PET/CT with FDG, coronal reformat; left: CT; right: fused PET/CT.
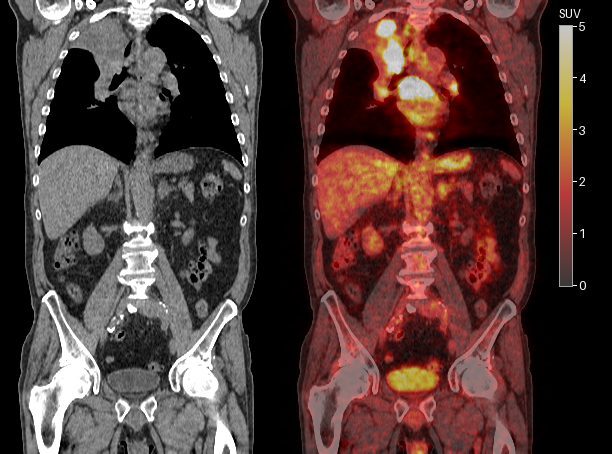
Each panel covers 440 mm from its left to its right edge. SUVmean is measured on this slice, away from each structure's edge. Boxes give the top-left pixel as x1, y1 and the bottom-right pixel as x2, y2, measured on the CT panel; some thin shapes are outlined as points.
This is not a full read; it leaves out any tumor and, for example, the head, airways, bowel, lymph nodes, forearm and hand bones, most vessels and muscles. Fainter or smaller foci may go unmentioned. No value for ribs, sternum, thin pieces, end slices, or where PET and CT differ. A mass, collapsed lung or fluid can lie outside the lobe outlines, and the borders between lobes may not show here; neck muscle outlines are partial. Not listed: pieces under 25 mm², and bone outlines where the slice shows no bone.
The plane lies in the middle of the trunk.
| Structure | Location | Uptake |
|---|---|---|
| left adrenal gland | x1=156 y1=180 x2=174 y2=198 | SUVmean 3.0 |
| right adrenal gland | outline 119,180 122,192 120,198 115,205 111,200 108,200 108,197 111,193 118,192 | - |
| urinary bladder | x1=108 y1=368 x2=158 y2=391 | peak SUV 4.3 in this picture |
| left kidney | x1=182 y1=229 x2=192 y2=243 | - |
| right kidney | x1=82 y1=225 x2=103 y2=254 | SUVmean 2.2 |
| liver | x1=38 y1=146 x2=119 y2=239 | SUVmean 2.2 |
| left lower lobe | x1=155 y1=96 x2=241 y2=164 | SUVmean 0.4 |
| right lower lobe | x1=38 y1=49 x2=134 y2=162 | SUVmean 0.4 |
| left upper lobe | x1=147 y1=17 x2=224 y2=102 | SUVmean 0.5 |
| right upper lobe | x1=125 y1=45 x2=129 y2=53 | - |
| pancreas | x1=179 y1=184 x2=193 y2=200 | SUVmean 1.4 |
| spleen | x1=222 y1=159 x2=240 y2=179 | SUVmean 1.4 |
| stomach | x1=154 y1=152 x2=193 y2=173 | SUVmean 3.1; within 1 cm of its outline or inside it: peak SUV 4.8 in this picture |
| left atrium | x1=125 y1=103 x2=149 y2=121 | - |
| aorta | x1=130 y1=146 x2=153 y2=220 and x1=144 y1=49 x2=166 y2=82 | SUVmean 2.2 |
| left iliac artery | x1=153 y1=300 x2=167 y2=314 | SUVmean 1.9 |
| right iliac artery | x1=107 y1=313 x2=122 y2=331 | - |
| left iliac vein | x1=138 y1=300 x2=157 y2=316 | SUVmean 1.7 |
| left external iliac vein | x1=169 y1=340 x2=174 y2=354 | - |
| right iliac vein | x1=116 y1=296 x2=127 y2=314 and x1=99 y1=330 x2=106 y2=342 | SUVmean 1.5 |
| inferior vena cava | x1=114 y1=176 x2=118 y2=185 | - |
| portal and splenic vein | x1=177 y1=180 x2=185 y2=185 | - |
| pulmonary artery | x1=161 y1=73 x2=176 y2=85 | SUVmean 1.9 |
| left gluteus medius | x1=227 y1=319 x2=241 y2=372 | SUVmean 0.9 |
| right gluteus medius | x1=27 y1=306 x2=50 y2=384 | SUVmean 0.7 |
| left gluteus minimus | x1=216 y1=326 x2=230 y2=376 | SUVmean 0.7 |
| right gluteus minimus | outline 51,323 54,323 58,328 59,348 55,359 48,368 47,374 40,382 37,382 50,344 | SUVmean 0.7 |
| left iliopsoas | outline 161,253 184,300 191,330 195,330 202,325 218,306 218,310 209,327 204,330 204,333 194,341 184,354 178,355 175,352 175,341 172,337 168,320 169,311 158,286 158,280 161,275 and x1=205 y1=403 x2=214 y2=414 | SUVmean 0.9 |
| right iliopsoas | outline 115,257 117,267 113,310 110,313 110,318 100,330 92,350 87,350 67,324 60,304 63,304 72,317 78,321 83,321 88,300 | SUVmean 0.8 |
| left ilium and acetabulum | outline 227,298 233,302 236,314 227,320 218,332 217,339 209,353 210,367 193,367 186,374 181,374 178,381 179,389 174,391 169,384 170,368 180,356 187,353 194,346 208,329 | SUVmean 0.7 |
| left pubic bone | x1=139 y1=396 x2=155 y2=421 | SUVmean 1.1 |
| right ilium and acetabulum | outline 48,291 54,291 58,300 59,310 66,324 91,355 97,366 99,385 96,393 92,389 92,379 87,378 82,370 62,369 60,365 62,345 60,344 59,332 45,302 42,301 43,296 | SUVmean 0.9 |
| right pubic bone | x1=115 y1=400 x2=128 y2=421 | SUVmean 0.9 |
| left clavicle | x1=185 y1=0 x2=193 y2=10 | - |
| right clavicle | x1=86 y1=0 x2=94 y2=8 | - |
| left femur | x1=182 y1=366 x2=217 y2=400 and x1=214 y1=413 x2=235 y2=453 | SUVmean 0.5 |
| right femur | x1=29 y1=364 x2=90 y2=453 | SUVmean 0.5 |
| left humerus | x1=207 y1=0 x2=239 y2=18 | SUVmean 0.4 |
| right humerus | x1=36 y1=0 x2=70 y2=20 | SUVmean 0.4 |
| left scapula | x1=199 y1=0 x2=201 y2=5 | - |
| right scapula | x1=75 y1=0 x2=81 y2=8 and x1=53 y1=21 x2=59 y2=23 | - |
| vertebrae (parts of 7 levels) | x1=127 y1=0 x2=154 y2=7 and x1=129 y1=8 x2=150 y2=23 and x1=134 y1=24 x2=144 y2=29 and x1=125 y1=225 x2=142 y2=232 and x1=147 y1=227 x2=152 y2=232 and x1=123 y1=236 x2=150 y2=247 and x1=120 y1=250 x2=156 y2=273 and x1=128 y1=278 x2=152 y2=297 and x1=128 y1=304 x2=135 y2=310 | SUVmean 1.8 |
| right ribs | x1=117 y1=8 x2=127 y2=12 and x1=89 y1=11 x2=107 y2=22 and x1=69 y1=32 x2=78 y2=40 and x1=60 y1=51 x2=66 y2=57 and x1=52 y1=69 x2=59 y2=78 and x1=46 y1=90 x2=53 y2=98 and x1=42 y1=107 x2=48 y2=115 and x1=39 y1=124 x2=45 y2=134 and x1=34 y1=146 x2=39 y2=157 and x1=34 y1=176 x2=37 y2=185 and x1=35 y1=208 x2=40 y2=218 | - |
| left ribs | x1=156 y1=8 x2=164 y2=12 and x1=171 y1=11 x2=188 y2=23 and x1=201 y1=36 x2=209 y2=42 and x1=213 y1=56 x2=220 y2=63 and x1=219 y1=73 x2=226 y2=82 and x1=225 y1=94 x2=232 y2=102 and x1=231 y1=114 x2=237 y2=125 and x1=238 y1=133 x2=243 y2=143 and x1=242 y1=156 x2=247 y2=166 and x1=244 y1=184 x2=249 y2=192 and x1=240 y1=216 x2=245 y2=226 | - |
Increased uptake in or close to the urinary bladder lies at x1=117 y1=373 x2=125 y2=380 and x1=142 y1=371 x2=145 y2=372; brightest of these: peak SUV 4.3 in this picture.
Increased uptake in the chest, near the midline covers x1=118 y1=75 x2=157 y2=102 (peak above SUV 5, the top of the scale). Increased uptake in the chest, right of the midline covers x1=97 y1=21 x2=124 y2=74 (peak above SUV 5, the top of the scale). A focus of increased uptake lies in the chest, left of the midline, next to the left upper lobe and the pulmonary artery, at x1=172 y1=84 x2=177 y2=93; peak above SUV 5, the top of the scale. A focus of increased uptake lies in the chest, right of the midline, next to the right lower lobe, at x1=98 y1=86 x2=108 y2=95; peak SUV 4.7 in this picture. A focus of increased uptake lies in the chest, near the midline, next to the right upper lobe, at x1=128 y1=47 x2=135 y2=59; peak SUV 4.5 in this picture. Focal uptake in the lower neck or upper chest, right of the midline, next to the spine, at x1=124 y1=24 x2=130 y2=35: peak SUV 4.3 in this picture.